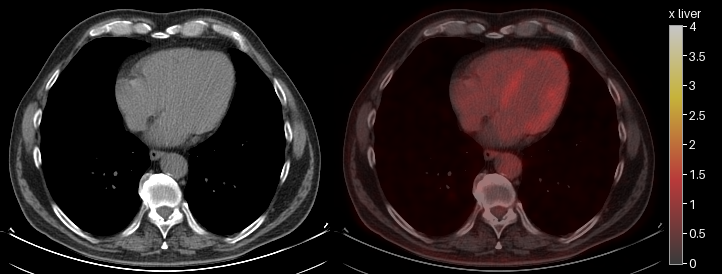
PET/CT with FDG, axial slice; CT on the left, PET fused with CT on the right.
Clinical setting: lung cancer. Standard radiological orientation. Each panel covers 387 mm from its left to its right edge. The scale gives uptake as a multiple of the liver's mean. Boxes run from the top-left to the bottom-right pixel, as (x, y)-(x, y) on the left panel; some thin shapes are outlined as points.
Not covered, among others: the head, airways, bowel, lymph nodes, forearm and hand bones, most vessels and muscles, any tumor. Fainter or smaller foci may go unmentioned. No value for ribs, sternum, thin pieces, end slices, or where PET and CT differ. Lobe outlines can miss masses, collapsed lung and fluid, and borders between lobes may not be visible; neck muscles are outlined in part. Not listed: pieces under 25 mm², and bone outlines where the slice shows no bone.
The slice passes through the chest.
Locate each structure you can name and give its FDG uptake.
Left lower lobe (184, 106)-(284, 233): mean uptake 0.2 times the liver's. Right lower lobe, (41, 123)-(149, 234), mean uptake 0.2 times the liver's. The right middle lobe is at (41, 38)-(146, 141), mean uptake 0.1 times the liver's. Left upper lobe (216, 50)-(279, 134): mean uptake 0.1 times the liver's. Myocardium outline (209, 52) (221, 53) (230, 60) (235, 72) (234, 89) (228, 108) (219, 123) (206, 133) (194, 134) (192, 131) (213, 115) (223, 98) (227, 85) (224, 64) (217, 59) (207, 59) (196, 68) (185, 89) (165, 111) (162, 101) (188, 65): mean uptake 1.0 times the liver's. The left atrium is at (149, 113)-(190, 145), mean uptake 0.6 times the liver's. Right atrium (114, 76)-(160, 131): mean uptake 0.6 times the liver's. Left ventricle, (166, 59)-(226, 131), mean uptake 0.7 times the liver's. Right ventricle, (136, 47)-(204, 102), mean uptake 0.7 times the liver's. Aorta (160, 152)-(188, 177): mean uptake 0.7 times the liver's. The left deep back muscles are at (169, 227)-(206, 248), mean uptake 0.2 times the liver's. Right deep back muscles (123, 227)-(159, 249): mean uptake 0.2 times the liver's. Sternum: (155, 31)-(168, 37). The vertebrae (parts of three levels) are at outline (160, 174) (172, 179) (176, 184) (176, 187) (168, 183) (161, 183) (157, 181) (152, 185) (149, 185) (143, 192) (147, 195) (146, 199) (143, 196) (143, 190) (146, 181) (151, 176) and (158, 191)-(180, 206) and (149, 204)-(161, 219) and (170, 209)-(180, 218) and (152, 217)-(181, 236) and (162, 243)-(166, 248). Right ribs at (46, 72)-(57, 89) and (34, 110)-(41, 127) and (34, 148)-(41, 167) and outline (54, 206) (84, 235) (96, 242) (90, 241) (69, 228) (57, 215) and (122, 219)-(139, 235). The left ribs are at (275, 81)-(285, 103) and (285, 123)-(291, 139) and (280, 162)-(288, 182) and outline (184, 203) (196, 224) (205, 232) (204, 234) (197, 232) (189, 224) (182, 211) and outline (260, 217) (263, 217) (262, 221) (251, 232) (234, 242) (225, 241) (226, 239) (236, 237).